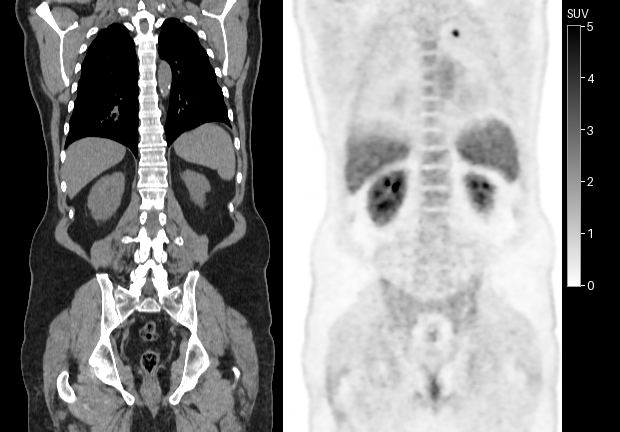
[18F]FDG PET/CT, coronal reformat; CT on the left, PET in inverted gray scale on the right.
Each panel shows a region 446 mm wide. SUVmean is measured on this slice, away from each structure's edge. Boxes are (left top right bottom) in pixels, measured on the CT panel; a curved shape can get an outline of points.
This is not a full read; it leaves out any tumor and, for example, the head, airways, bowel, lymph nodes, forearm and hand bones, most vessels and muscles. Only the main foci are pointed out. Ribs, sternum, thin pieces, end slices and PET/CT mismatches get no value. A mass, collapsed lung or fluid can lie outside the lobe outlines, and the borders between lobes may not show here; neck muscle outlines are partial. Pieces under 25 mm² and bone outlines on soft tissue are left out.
The plane lies in the back part of the trunk.
Structures:
Left kidney: (183 170 210 205); SUVmean about 3.2
Right kidney: (87 171 123 219); SUVmean about 3.7
Liver: (64 138 124 197); SUVmean about 2.4
Left lower lobe: (158 37 229 144); SUVmean about 0.8
Right lower lobe: (65 65 137 155); SUVmean about 0.9
Left upper lobe: outline 165,19 178,19 179,23 185,24 189,30 193,31 200,46 206,52 207,58 203,57 199,51 191,50 182,44 173,43 170,39 159,36; SUVmean about 0.7
Right upper lobe: (76 23 136 99); SUVmean about 0.8
Spleen: (174 124 234 179); SUVmean about 2.5
Aorta: (157 61 171 97); SUVmean about 2.0
Left deep back muscles: (168 248 189 270) and (145 0 163 13); SUVmean about 1.1
Right deep back muscles: (116 0 136 15) and (121 261 127 267); SUVmean about 0.9
Left gluteus maximus: (230 311 255 394) and (224 416 239 431); SUVmean about 0.8
Right gluteus maximus: (45 311 65 379); SUVmean about 0.8
Left gluteus medius: (196 278 235 351); SUVmean about 0.6
Right gluteus medius: (63 278 99 349); SUVmean about 0.6
Left gluteus minimus: (206 341 213 347)
Right gluteus minimus: (82 346 90 359)
Left psoas: (168 198 181 223); SUVmean about 0.4
Right psoas: (118 192 137 235); SUVmean about 0.5
Left ilium, acetabulum and ischium: outline 189,271 197,271 194,283 196,337 207,355 208,365 198,376 194,386 184,391 177,403 173,405 170,403 169,397 179,386 183,377 184,362 191,335 188,327 179,323 179,315 183,309 184,283; SUVmean about 1.2
Right ilium, acetabulum and ischium: outline 98,273 105,273 111,285 113,309 118,323 109,332 108,342 120,386 133,397 130,405 126,403 121,392 116,387 109,386 97,377 89,363 101,331 102,296 100,285 96,279; SUVmean about 1.1
Sacrum: (114 285 159 321) and (158 287 181 321); SUVmean about 1.4
Left femur: (233 369 238 377)
Right femur: (57 371 75 403) and (90 367 95 375); SUVmean about 0.4
Left scapula: outline 226,0 235,1 222,21 227,56 224,74 225,45 222,28 217,18 204,15 203,10 209,14 219,16 223,11; SUVmean about 0.7
Right scapula: outline 43,2 46,3 50,15 60,30 66,30 72,24 77,24 73,29 67,30 62,37 61,60 67,85 63,81 60,67 59,35 36,11 37,7; SUVmean about 0.7
Vertebrae (parts of 17 levels): (138 2 144 9) and (158 5 163 11) and (118 9 127 16) and (132 10 153 22) and (133 19 153 37) and (137 37 155 53) and (139 52 155 69) and (139 68 155 83) and (139 84 156 97) and (139 98 159 113) and (139 114 161 128) and (139 129 165 146) and (139 149 166 165) and (137 168 166 186) and (139 189 164 207) and (139 212 145 223) and (159 213 164 225) and outline 142,227 151,243 158,237 159,231 163,229 167,242 163,242 161,245 159,261 154,258 152,246 148,248 145,260 141,261 139,241 122,242 121,240 124,236 134,240 and (175 238 182 244) and (134 250 138 261) and (162 252 166 261) and (135 259 163 281) and (130 271 144 288) and (152 271 166 289); SUVmean about 1.5
Right ribs: (125 23 132 29) and (87 28 96 37) and (134 38 136 43) and (79 45 84 53) and (74 65 79 72) and (71 84 75 93) and (68 101 72 113) and (64 124 67 134) and (60 152 64 162) and (61 182 64 191) and (69 210 72 218)
Left ribs: (184 16 196 23) and (155 19 162 27) and (198 31 205 39) and (155 35 157 41) and (207 49 213 58) and (215 68 220 76) and (222 87 227 97) and (228 110 232 121) and (234 138 238 149) and (237 173 240 181) and (230 205 232 211)
On PET there is increased uptake at (189 182 193 186), (196 194 199 197) and (200 184 204 188), in or next to the left kidney (brightest of these: peak SUV 4.9 in this picture). Increased uptake in or close to the right kidney lies at (94 201 108 209), (101 178 106 186) and (109 178 117 193); brightest of these: peak over SUV 5, where the scale ends.
Focal uptake in the left lung field, in or next to the left upper lobe, at (170 30 174 36): peak SUV 4.8 in this picture.